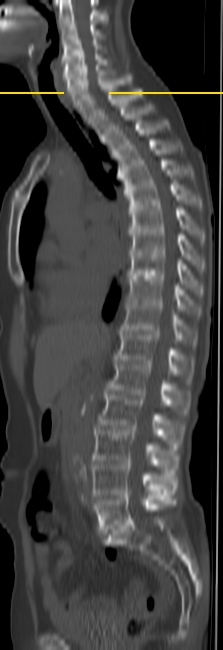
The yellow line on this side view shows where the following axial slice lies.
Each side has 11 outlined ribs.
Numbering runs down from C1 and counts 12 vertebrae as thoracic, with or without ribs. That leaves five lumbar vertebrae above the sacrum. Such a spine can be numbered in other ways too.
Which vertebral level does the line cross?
The line runs through the body of C7.
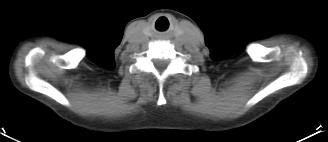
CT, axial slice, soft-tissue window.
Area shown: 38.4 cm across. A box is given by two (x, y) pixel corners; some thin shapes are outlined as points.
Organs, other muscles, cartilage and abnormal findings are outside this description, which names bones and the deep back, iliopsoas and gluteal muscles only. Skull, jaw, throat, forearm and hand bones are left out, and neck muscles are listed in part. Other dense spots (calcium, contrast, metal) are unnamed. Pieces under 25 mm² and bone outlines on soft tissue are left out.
[{"structure": "C7 vertebra", "location": "(131, 42)-(189, 62) and (154, 69)-(169, 81)"}, {"structure": "part of T1", "location": "(168, 60)-(191, 74) and (130, 60)-(154, 72) and (158, 81)-(165, 104)"}, {"structure": "left clavicle", "location": "(249, 45)-(281, 61)"}, {"structure": "right clavicle", "location": "(50, 50)-(82, 68)"}, {"structure": "left scapula", "location": "outline (289, 48) (300, 53) (304, 71) (294, 82) (250, 102) (267, 85) (288, 71) (282, 55)"}, {"structure": "right scapula", "location": "outline (35, 48) (43, 51) (46, 60) (37, 76) (52, 85) (65, 103) (35, 89) (28, 81) (26, 58)"}, {"structure": "left deep back muscles", "location": "(166, 78)-(187, 101)"}, {"structure": "right deep back muscles", "location": "(133, 74)-(153, 98)"}]